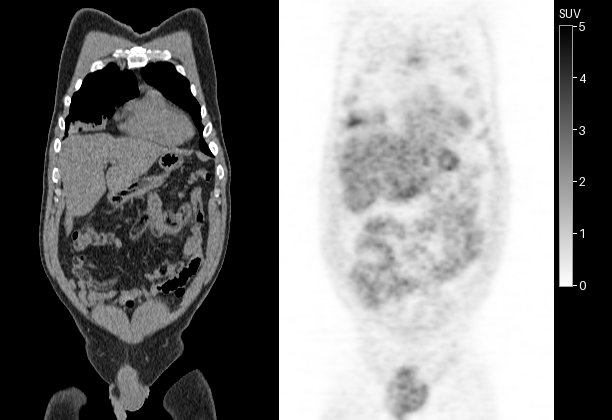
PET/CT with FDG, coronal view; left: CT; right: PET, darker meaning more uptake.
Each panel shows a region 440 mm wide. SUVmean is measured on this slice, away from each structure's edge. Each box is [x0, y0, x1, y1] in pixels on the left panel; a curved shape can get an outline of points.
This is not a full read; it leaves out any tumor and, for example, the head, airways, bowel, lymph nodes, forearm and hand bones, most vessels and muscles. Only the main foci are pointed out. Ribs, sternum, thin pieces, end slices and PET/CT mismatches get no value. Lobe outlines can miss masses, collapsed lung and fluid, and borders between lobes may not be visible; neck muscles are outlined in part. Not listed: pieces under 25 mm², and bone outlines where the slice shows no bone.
The plane lies in the front part of the trunk.
Anatomy and uptake:
Liver: [60, 133, 172, 233]; SUVmean 1.9
Right middle lobe: [66, 96, 125, 123]; SUVmean 0.6, well below the liver
Left upper lobe: outline 151,64 169,64 176,73 186,79 188,89 200,109 198,113 200,114 201,132 199,132 188,111 166,98 157,87 144,80 141,69 and [199, 139, 210, 155]; SUVmean 0.4, well below the liver
Right upper lobe: [74, 64, 139, 100]; SUVmean 0.5, well below the liver
Stomach: outline 166,152 179,152 183,160 177,168 169,172 169,175 161,185 149,188 141,196 133,196 116,205 107,200 109,191 120,189 137,178 153,176 161,172 163,169 158,159 159,156; SUVmean 2.2, above the liver
Myocardium: [174, 114, 193, 136]
Right ventricle: [124, 90, 181, 143]; SUVmean 1.3, below the liver
Sternum: [127, 47, 147, 68]
Right ribs: [91, 62, 98, 72] and [76, 81, 81, 89] and [65, 97, 70, 106] and [59, 118, 64, 128] and [54, 139, 59, 151] and [53, 167, 57, 171]
Left ribs: [176, 66, 183, 74] and [190, 86, 195, 95] and [201, 107, 205, 117] and [202, 124, 211, 136] and [209, 142, 216, 155] and [217, 165, 222, 177]
Focal uptake in the chest, right of the midline, next to the right middle lobe, at [69, 118, 81, 126]: peak SUV 3.4 in this picture.